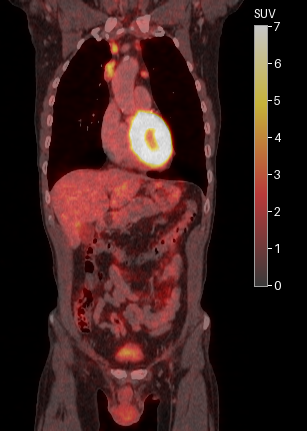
PET/CT with FDG, coronal slice; fused image.
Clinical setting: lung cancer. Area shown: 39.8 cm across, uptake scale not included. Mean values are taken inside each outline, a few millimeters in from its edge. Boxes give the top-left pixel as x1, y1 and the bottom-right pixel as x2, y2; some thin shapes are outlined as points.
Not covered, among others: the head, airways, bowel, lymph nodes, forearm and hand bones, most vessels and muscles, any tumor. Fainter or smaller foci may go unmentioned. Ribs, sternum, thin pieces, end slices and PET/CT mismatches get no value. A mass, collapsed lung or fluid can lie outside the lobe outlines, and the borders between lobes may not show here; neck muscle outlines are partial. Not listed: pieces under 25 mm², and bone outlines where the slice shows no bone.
The plane lies in the front part of the trunk.
[{"structure": "bladder", "location": "x1=115 y1=343 x2=141 y2=361", "uptake": "SUV up to 4.0 here"}, {"structure": "gallbladder", "location": "x1=78 y1=221 x2=94 y2=243", "uptake": "mean SUV 2.1"}, {"structure": "liver", "location": "x1=50 y1=169 x2=148 y2=248", "uptake": "mean SUV 2.2"}, {"structure": "lower lobe of the left lung", "location": "outline 201,122 203,129 203,164 206,176 204,192 198,183 190,179 148,175 147,172 166,172 175,158 176,150 182,139 192,127", "uptake": "mean SUV 0.2"}, {"structure": "lower lobe of the right lung", "location": "x1=46 y1=144 x2=104 y2=188", "uptake": "mean SUV 0.3"}, {"structure": "middle lobe of the right lung", "location": "x1=49 y1=97 x2=106 y2=149", "uptake": "mean SUV 0.4"}, {"structure": "upper lobe of the left lung", "location": "x1=140 y1=37 x2=202 y2=149", "uptake": "mean SUV 0.4"}, {"structure": "upper lobe of the right lung", "location": "x1=55 y1=39 x2=109 y2=100", "uptake": "mean SUV 0.3"}, {"structure": "pancreas", "location": "x1=114 y1=197 x2=160 y2=228", "uptake": "mean SUV 1.5"}, {"structure": "stomach with its contents", "location": "x1=144 y1=180 x2=180 y2=211 and x1=109 y1=221 x2=118 y2=228", "uptake": "mean SUV 2.0"}, {"structure": "heart muscle", "location": "outline 142,112 148,112 160,118 172,133 174,156 172,157 172,162 164,170 144,168 135,155 131,126 139,127 141,131 142,153 150,165 160,167 170,155 170,144 168,143 166,131 157,123 143,125 140,119", "uptake": "above the display maximum of SUV 7"}, {"structure": "right atrium", "location": "x1=99 y1=101 x2=127 y2=158", "uptake": "mean SUV 1.7"}, {"structure": "left ventricle", "location": "x1=132 y1=116 x2=169 y2=166", "uptake": "above the display maximum of SUV 7"}, {"structure": "right ventricle", "location": "x1=118 y1=124 x2=137 y2=164", "uptake": "mean SUV 2.0"}, {"structure": "aorta", "location": "x1=112 y1=58 x2=138 y2=115", "uptake": "mean SUV 1.6"}, {"structure": "left femoral artery", "location": "x1=170 y1=362 x2=172 y2=370"}, {"structure": "portal or splenic vein", "location": "x1=133 y1=216 x2=139 y2=218 and x1=107 y1=187 x2=111 y2=190"}, {"structure": "pulmonary trunk", "location": "x1=134 y1=86 x2=150 y2=110", "uptake": "mean SUV 1.6"}, {"structure": "left iliopsoas muscle", "location": "x1=182 y1=332 x2=197 y2=368"}, {"structure": "right iliopsoas muscle", "location": "x1=60 y1=341 x2=73 y2=364"}, {"structure": "left pubic bone near the pubic tubercle", "location": "x1=132 y1=369 x2=145 y2=378"}, {"structure": "left iliac bone", "location": "x1=204 y1=315 x2=208 y2=329"}, {"structure": "right pubic bone near the pubic tubercle", "location": "x1=111 y1=369 x2=124 y2=378"}, {"structure": "right iliac bone", "location": "x1=49 y1=315 x2=51 y2=319"}, {"structure": "left clavicle", "location": "x1=136 y1=15 x2=149 y2=33", "uptake": "mean SUV 1.5"}, {"structure": "right clavicle", "location": "x1=104 y1=17 x2=116 y2=33", "uptake": "mean SUV 1.3"}, {"structure": "sternum", "location": "x1=117 y1=28 x2=122 y2=33"}, {"structure": "right ribs", "location": "x1=92 y1=28 x2=99 y2=40 and x1=77 y1=39 x2=82 y2=48 and x1=62 y1=62 x2=68 y2=70 and x1=52 y1=79 x2=58 y2=87 and x1=48 y1=96 x2=53 y2=104 and x1=48 y1=116 x2=51 y2=125 and x1=45 y1=135 x2=49 y2=145 and x1=42 y1=161 x2=45 y2=171 and x1=46 y1=191 x2=48 y2=201"}, {"structure": "left ribs", "location": "x1=154 y1=26 x2=163 y2=35 and x1=173 y1=39 x2=178 y2=46 and x1=187 y1=62 x2=191 y2=70 and x1=195 y1=81 x2=199 y2=89 and x1=201 y1=103 x2=205 y2=111 and x1=204 y1=124 x2=209 y2=132 and x1=204 y1=144 x2=209 y2=156 and x1=207 y1=169 x2=211 y2=181 and x1=204 y1=199 x2=208 y2=211"}]
A focus of increased uptake lies in the chest, right of the midline, next to the upper lobe of the right lung and the aorta, at x1=105 y1=62 x2=114 y2=76; SUV up to 5.1 here. There is a focus of increased uptake in the chest, right of the midline, next to the upper lobe of the right lung (SUV up to 5.0 here), at x1=112 y1=43 x2=117 y2=51.